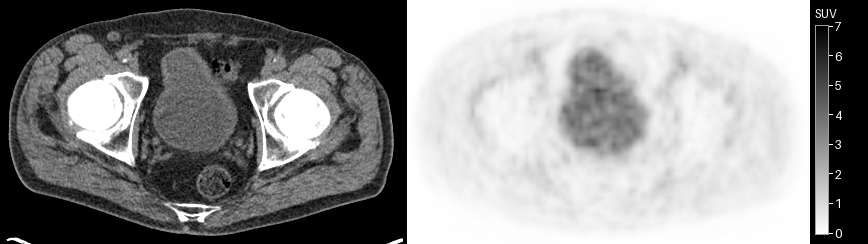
PET/CT with FDG, axial slice; CT on the left, PET in inverted gray scale on the right.
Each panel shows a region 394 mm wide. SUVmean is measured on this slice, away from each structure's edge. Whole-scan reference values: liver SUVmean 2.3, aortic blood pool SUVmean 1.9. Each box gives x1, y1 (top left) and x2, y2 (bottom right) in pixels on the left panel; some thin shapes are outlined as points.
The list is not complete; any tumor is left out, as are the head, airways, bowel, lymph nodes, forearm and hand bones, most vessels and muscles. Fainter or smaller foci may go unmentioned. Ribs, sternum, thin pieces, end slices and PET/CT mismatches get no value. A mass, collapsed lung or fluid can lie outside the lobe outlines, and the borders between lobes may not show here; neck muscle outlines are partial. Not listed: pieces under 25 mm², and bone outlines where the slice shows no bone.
The slice passes through the pelvis.
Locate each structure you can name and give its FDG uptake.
Urinary bladder, x1=153 y1=48 x2=236 y2=145, peak SUV 5.3 in this picture. The left external iliac or femoral artery is at x1=273 y1=57 x2=286 y2=70. The right external iliac or femoral artery is at x1=118 y1=49 x2=129 y2=62. Left external iliac or femoral vein: x1=261 y1=63 x2=274 y2=78. The right external iliac or femoral vein is at x1=127 y1=59 x2=138 y2=71. Left gluteus maximus outline 370,157 375,162 374,171 363,184 329,191 249,218 219,216 239,200 270,183 313,169 360,162: SUVmean 0.7. The right gluteus maximus is at outline 27,139 70,159 97,166 143,189 162,205 165,215 155,218 92,191 42,178 27,159 24,151, SUVmean 0.6. The left gluteus medius is at x1=338 y1=105 x2=374 y2=162, SUVmean 0.8. Right gluteus medius x1=21 y1=75 x2=51 y2=141: SUVmean 0.6. Left gluteus minimus, outline 347,92 351,92 354,99 351,124 334,148 324,151 324,145 332,136 346,107, SUVmean 0.8. The right gluteus minimus is at outline 52,75 52,102 74,134 74,139 59,133 42,107 42,92, SUVmean 0.7. The left iliopsoas is at x1=281 y1=55 x2=325 y2=84, SUVmean 0.8. The right iliopsoas is at x1=75 y1=42 x2=118 y2=71, SUVmean 0.7. The left hip bone around the acetabulum is at x1=248 y1=79 x2=318 y2=170, SUVmean 0.6. Right hip bone around the acetabulum x1=78 y1=71 x2=147 y2=164: SUVmean 0.5. Sacrum x1=165 y1=203 x2=219 y2=221: SUVmean 0.4. Left femur, x1=274 y1=88 x2=330 y2=140, SUVmean 0.4. The right femur is at x1=67 y1=78 x2=121 y2=130, SUVmean 0.4.
Increased uptake in or close to the urinary bladder lies at x1=171 y1=104 x2=181 y2=108, x1=181 y1=140 x2=188 y2=144 and x1=182 y1=87 x2=199 y2=103; highest among them: peak SUV 5.3 in this picture.